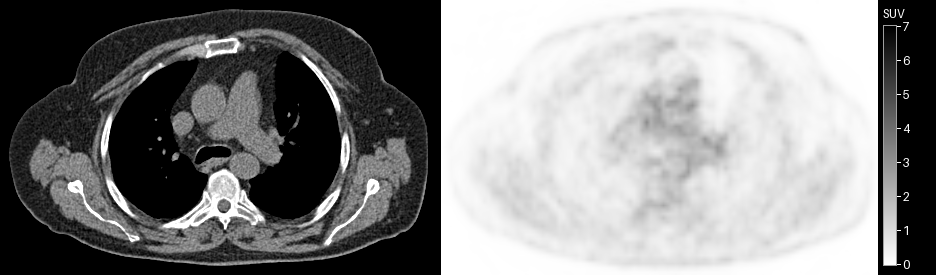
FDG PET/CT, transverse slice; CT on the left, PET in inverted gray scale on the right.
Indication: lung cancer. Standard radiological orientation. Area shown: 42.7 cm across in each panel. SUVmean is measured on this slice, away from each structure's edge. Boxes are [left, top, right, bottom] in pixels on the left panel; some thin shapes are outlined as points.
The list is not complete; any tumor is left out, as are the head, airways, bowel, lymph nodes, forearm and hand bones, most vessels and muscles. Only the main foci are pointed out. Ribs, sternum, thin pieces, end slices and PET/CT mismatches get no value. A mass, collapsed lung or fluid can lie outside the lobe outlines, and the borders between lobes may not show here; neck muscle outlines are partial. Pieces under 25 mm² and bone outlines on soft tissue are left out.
Thoracic level.
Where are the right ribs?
At [140, 64, 164, 83] and [102, 116, 110, 156] and [108, 180, 133, 216] and outline 205,192 209,198 207,205 190,219 186,227 163,226 178,221 180,217 194,209 203,199.
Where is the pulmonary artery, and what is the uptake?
At [207, 74, 278, 163]; SUVmean 2.1.
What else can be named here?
Vertebrae (parts of two levels): outline 219,171 232,174 238,180 236,204 256,217 255,224 239,215 211,215 195,226 191,224 211,206 211,193 216,190 211,189 210,179 and [219, 216, 229, 227]
Aorta: [191, 85, 224, 121] and [230, 153, 259, 179]; SUVmean 2.0
Left lower lobe: [250, 173, 318, 218]; SUVmean 0.7
Right upper lobe: [110, 62, 206, 216]; SUVmean 0.5
Left ribs: outline 303,57 306,57 327,80 335,94 339,112 334,107 327,88 316,73 305,63 and [340, 134, 349, 172] and [299, 190, 338, 226] and [240, 191, 264, 221]
Left scapula: outline 370,179 378,183 377,191 369,195 357,215 339,228 330,241 325,243 334,229 346,222 360,208
Right scapula: outline 76,180 82,185 86,202 96,213 105,220 114,220 137,239 130,240 119,226 101,220 92,213 87,208 83,197 68,188 69,183
Sternum: [205, 38, 238, 56]
Left upper lobe: [267, 53, 339, 199]; SUVmean 0.6
Left deep back muscles: [230, 221, 267, 241]; SUVmean 0.9
Right deep back muscles: [187, 221, 221, 243]; SUVmean 0.8